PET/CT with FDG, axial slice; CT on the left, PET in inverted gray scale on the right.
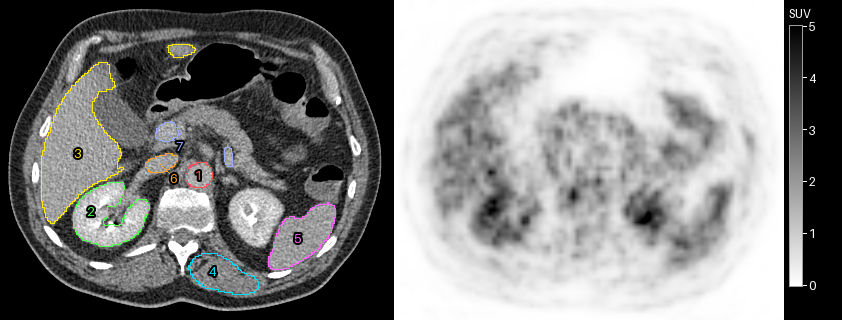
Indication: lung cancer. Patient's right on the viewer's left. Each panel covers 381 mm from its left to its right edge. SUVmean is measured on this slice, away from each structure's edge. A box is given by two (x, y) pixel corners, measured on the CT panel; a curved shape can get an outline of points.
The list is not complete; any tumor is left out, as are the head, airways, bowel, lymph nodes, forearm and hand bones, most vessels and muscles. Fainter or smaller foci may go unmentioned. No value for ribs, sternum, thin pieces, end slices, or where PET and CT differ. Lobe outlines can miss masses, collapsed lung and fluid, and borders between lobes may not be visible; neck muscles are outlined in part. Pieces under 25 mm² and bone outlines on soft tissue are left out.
Abdominal level.
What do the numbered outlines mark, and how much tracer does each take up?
1: aorta, SUVmean 1.9, similar to the liver
2: right kidney, SUVmean 3.0, above the liver
3: liver, SUVmean 2.2
4: left deep back muscles, SUVmean 0.6
5: spleen, SUVmean 2.2, similar to the liver
6: inferior vena cava, SUVmean 1.8, below the liver
7: portal and splenic vein, SUVmean 2.2, similar to the liver
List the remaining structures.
Left adrenal gland: (222, 175)-(237, 184)
Gallbladder: (93, 93)-(144, 146); SUVmean 0.8, well below the liver
Left kidney: (228, 188)-(283, 246); SUVmean 2.9, above the liver
Pancreas: outline (196, 104) (226, 110) (251, 141) (255, 163) (270, 179) (281, 179) (284, 189) (253, 180) (235, 169) (233, 159) (238, 152) (230, 139) (216, 132) (214, 127) (175, 120); SUVmean 1.7, below the liver
Stomach: (155, 42)-(264, 109); SUVmean 0.1, well below the liver
Right deep back muscles: (108, 253)-(175, 286); SUVmean 0.7
Vertebrae (parts of two levels): (159, 189)-(208, 208) and (168, 243)-(196, 271); SUVmean 2.2
Right ribs: (41, 116)-(49, 135) and (33, 162)-(38, 181) and (45, 225)-(61, 244) and (90, 262)-(109, 268)
Left ribs: (350, 136)-(360, 154) and (349, 181)-(355, 197) and (318, 236)-(335, 255) and (268, 270)-(291, 277)
Increased uptake in or close to the left kidney lies at (242, 209)-(262, 224); peak above SUV 5, the top of the scale. On PET there is increased uptake at (91, 197)-(105, 215) and (129, 218)-(133, 223), in or next to the right kidney (highest among them: peak above SUV 5, the top of the scale).